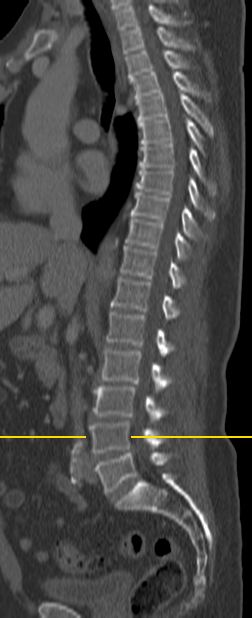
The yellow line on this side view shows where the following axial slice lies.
Level: L4.
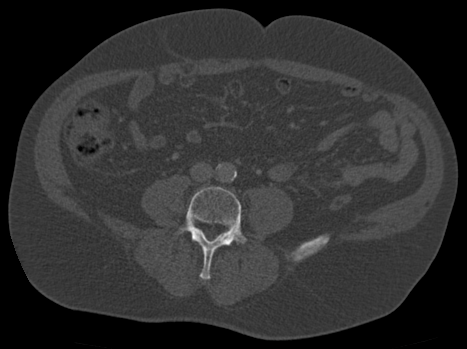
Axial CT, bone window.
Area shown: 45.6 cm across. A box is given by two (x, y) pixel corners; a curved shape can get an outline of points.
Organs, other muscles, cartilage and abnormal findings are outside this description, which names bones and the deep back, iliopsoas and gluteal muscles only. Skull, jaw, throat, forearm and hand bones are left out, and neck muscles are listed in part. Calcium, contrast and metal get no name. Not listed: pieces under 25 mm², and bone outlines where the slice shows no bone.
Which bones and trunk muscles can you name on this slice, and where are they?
Anatomy:
- L4: (179, 187)-(246, 277)
- Left iliac bone: (285, 234)-(329, 260)
- Left paraspinal muscles: (214, 247)-(278, 302)
- Right paraspinal muscles: (137, 237)-(201, 293)
- Left psoas muscle: (248, 187)-(290, 234)
- Right psoas muscle: (145, 175)-(187, 220)